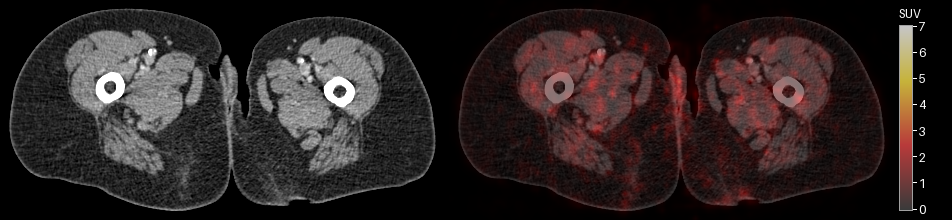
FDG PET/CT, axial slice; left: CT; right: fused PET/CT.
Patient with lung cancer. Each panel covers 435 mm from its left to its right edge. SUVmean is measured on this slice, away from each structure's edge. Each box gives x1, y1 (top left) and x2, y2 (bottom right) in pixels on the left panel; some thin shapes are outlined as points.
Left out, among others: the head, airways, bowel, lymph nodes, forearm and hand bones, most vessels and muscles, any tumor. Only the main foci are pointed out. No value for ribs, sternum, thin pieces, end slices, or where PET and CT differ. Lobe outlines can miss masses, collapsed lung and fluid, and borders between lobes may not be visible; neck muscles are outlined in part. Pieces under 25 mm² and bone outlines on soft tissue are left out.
Level of the upper thighs, below the pelvic bones.
Left gluteus maximus, x1=316 y1=124 x2=355 y2=169, mean SUV 0.6. Right gluteus maximus, x1=102 y1=124 x2=158 y2=170, mean SUV 0.7. Left femur, x1=324 y1=76 x2=354 y2=106, mean SUV 0.8. Right femur x1=96 y1=72 x2=124 y2=102: mean SUV 0.6.